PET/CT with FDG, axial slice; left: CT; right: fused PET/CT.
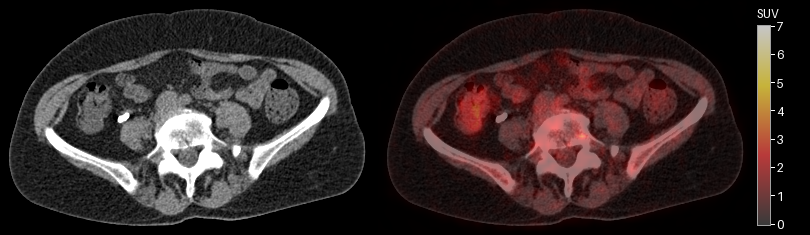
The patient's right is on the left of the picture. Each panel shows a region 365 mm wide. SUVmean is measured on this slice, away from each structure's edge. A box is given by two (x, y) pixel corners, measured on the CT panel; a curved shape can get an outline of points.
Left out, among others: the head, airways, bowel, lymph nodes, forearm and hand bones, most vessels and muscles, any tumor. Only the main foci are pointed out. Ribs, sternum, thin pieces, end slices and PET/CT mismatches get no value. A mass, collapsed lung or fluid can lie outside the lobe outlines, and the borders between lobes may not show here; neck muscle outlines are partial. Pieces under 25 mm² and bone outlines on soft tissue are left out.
Level of the iliac crests.
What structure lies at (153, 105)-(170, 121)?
Right common iliac vein.
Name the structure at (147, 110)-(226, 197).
Vertebra, SUVmean 1.7.
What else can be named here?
Left common iliac vein: (170, 102)-(183, 109)
Sacrum: (233, 147)-(240, 155)
Right common iliac artery: (156, 91)-(177, 109)
Right gluteus medius: outline (67, 158) (95, 165) (104, 170) (112, 180) (104, 180) (86, 169) (74, 166) (68, 163)
Left gluteus medius: outline (311, 128) (315, 128) (315, 135) (309, 143) (284, 160) (271, 164) (285, 145)
Left common iliac artery: (179, 95)-(192, 104)
Right deep back muscles: (139, 173)-(186, 212); SUVmean 0.7
Left psoas: (216, 102)-(249, 135); SUVmean 1.0
Right ilium: outline (45, 127) (52, 128) (59, 138) (77, 150) (102, 161) (123, 165) (137, 181) (137, 187) (128, 192) (101, 167) (57, 149) (48, 141); SUVmean 1.3
Left ilium: outline (324, 96) (329, 98) (329, 106) (323, 117) (276, 150) (253, 180) (248, 174) (253, 150) (297, 127); SUVmean 1.4
Right psoas: (122, 118)-(150, 146); SUVmean 0.8
Left deep back muscles: (199, 172)-(244, 204); SUVmean 0.7